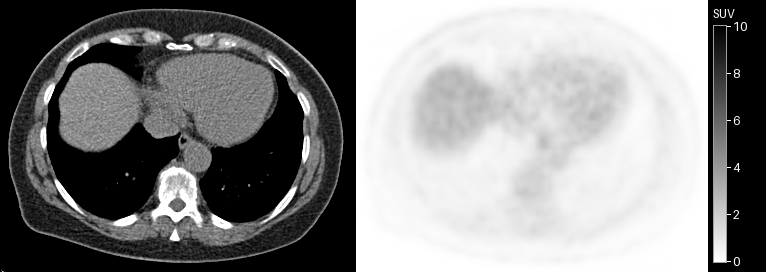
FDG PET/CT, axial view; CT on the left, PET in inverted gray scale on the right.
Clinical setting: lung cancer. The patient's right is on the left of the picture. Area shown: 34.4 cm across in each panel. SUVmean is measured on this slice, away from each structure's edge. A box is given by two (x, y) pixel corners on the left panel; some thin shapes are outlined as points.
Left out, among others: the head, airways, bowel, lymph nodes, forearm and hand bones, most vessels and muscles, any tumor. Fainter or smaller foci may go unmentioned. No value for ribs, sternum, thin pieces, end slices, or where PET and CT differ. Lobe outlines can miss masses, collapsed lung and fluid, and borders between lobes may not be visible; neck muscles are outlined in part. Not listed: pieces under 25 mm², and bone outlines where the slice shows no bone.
Level of the lung bases and upper abdomen.
[{"structure": "liver", "location": "(58, 63)-(137, 148)", "uptake": "mean SUV 2.5"}, {"structure": "lower lobe of the left lung", "location": "(200, 117)-(302, 220)", "uptake": "mean SUV 0.5"}, {"structure": "lower lobe of the right lung", "location": "outline (65, 72) (68, 76) (56, 100) (56, 131) (65, 143) (83, 152) (104, 152) (121, 141) (135, 124) (141, 124) (155, 140) (177, 137) (177, 153) (157, 171) (150, 194) (141, 207) (127, 216) (109, 219) (86, 210) (55, 173) (48, 150) (49, 103)", "uptake": "mean SUV 0.5"}, {"structure": "middle lobe of the right lung", "location": "(66, 44)-(141, 77)"}, {"structure": "upper lobe of the left lung", "location": "(272, 72)-(302, 117)"}, {"structure": "heart muscle", "location": "outline (248, 64) (264, 67) (273, 80) (273, 99) (264, 120) (256, 131) (233, 142) (220, 142) (205, 136) (195, 120) (195, 109) (215, 86)", "uptake": "mean SUV 1.7"}, {"structure": "right atrium", "location": "(149, 91)-(182, 119)"}, {"structure": "left ventricle", "location": "(211, 71)-(268, 126)", "uptake": "mean SUV 2.1"}, {"structure": "right ventricle", "location": "(160, 55)-(247, 110)", "uptake": "mean SUV 1.6"}, {"structure": "aorta", "location": "(183, 141)-(211, 171)", "uptake": "mean SUV 1.7"}, {"structure": "IVC", "location": "(145, 114)-(179, 137)", "uptake": "mean SUV 1.4"}, {"structure": "left paraspinal muscles", "location": "(180, 220)-(230, 243)", "uptake": "mean SUV 0.9"}, {"structure": "right paraspinal muscles", "location": "(125, 218)-(171, 237)", "uptake": "mean SUV 0.8"}, {"structure": "vertebrae (parts of two levels)", "location": "(151, 167)-(202, 227) and (171, 229)-(177, 239)", "uptake": "mean SUV 1.6"}, {"structure": "right ribs", "location": "(68, 43)-(87, 60) and (45, 86)-(53, 103) and (41, 127)-(45, 148) and (55, 180)-(84, 214) and (115, 215)-(136, 225)"}, {"structure": "left ribs", "location": "(269, 57)-(288, 76) and (299, 94)-(308, 114) and (302, 137)-(308, 162) and (260, 188)-(294, 223) and (211, 214)-(230, 227)"}]